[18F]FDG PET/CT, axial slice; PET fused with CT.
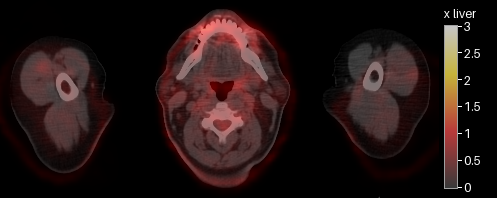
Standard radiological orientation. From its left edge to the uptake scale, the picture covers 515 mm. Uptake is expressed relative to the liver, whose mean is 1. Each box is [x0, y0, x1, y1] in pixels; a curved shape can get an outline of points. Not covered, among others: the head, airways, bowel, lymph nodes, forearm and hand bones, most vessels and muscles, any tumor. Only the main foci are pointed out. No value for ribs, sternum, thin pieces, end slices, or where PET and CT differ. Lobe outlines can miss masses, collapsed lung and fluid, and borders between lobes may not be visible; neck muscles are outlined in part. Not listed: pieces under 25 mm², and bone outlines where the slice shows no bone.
Level of the upper cervical spine.
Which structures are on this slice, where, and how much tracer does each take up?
Outlined structures:
Left humerus: [363, 62, 382, 90]; about 0.1 x liver
Right humerus: [56, 73, 77, 100]; about 0.3 x liver
Cervical vertebrae (parts of two levels): [217, 102, 226, 107] and [202, 109, 242, 142]